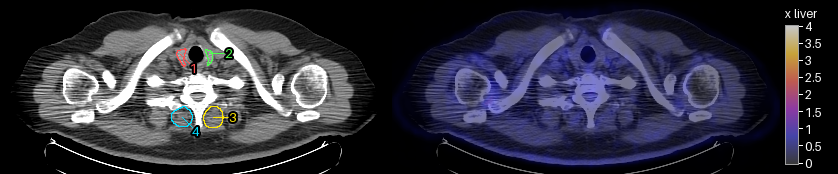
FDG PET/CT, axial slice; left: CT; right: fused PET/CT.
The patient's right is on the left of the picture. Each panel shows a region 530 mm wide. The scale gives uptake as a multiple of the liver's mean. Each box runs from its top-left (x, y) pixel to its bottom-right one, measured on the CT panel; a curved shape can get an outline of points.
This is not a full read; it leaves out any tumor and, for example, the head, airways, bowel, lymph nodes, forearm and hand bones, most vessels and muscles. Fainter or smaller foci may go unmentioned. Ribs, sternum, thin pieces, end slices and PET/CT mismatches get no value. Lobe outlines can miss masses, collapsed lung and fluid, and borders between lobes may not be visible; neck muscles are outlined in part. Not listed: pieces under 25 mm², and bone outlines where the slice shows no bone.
Level of the thoracic inlet.
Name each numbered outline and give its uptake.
1: right thyroid lobe
2: left thyroid lobe
3: left deep back muscles, mean uptake 0.4 times the liver's
4: right deep back muscles, mean uptake 0.5 times the liver's
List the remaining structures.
Left clavicle: outline (216, 30) (240, 51) (248, 61) (252, 72) (211, 39) and outline (255, 79) (276, 98) (285, 110) (290, 110) (290, 112) (287, 114) (266, 102) (257, 89); mean uptake 0.3 times the liver's
Right clavicle: outline (169, 35) (174, 36) (172, 41) (141, 71) (129, 97) (110, 110) (102, 112) (98, 110) (97, 100) (113, 97) (121, 92) (131, 81) (147, 51); mean uptake 0.4 times the liver's
Left humerus: (291, 65) to (326, 108); mean uptake 0.2 times the liver's
Right humerus: (63, 68) to (97, 106); mean uptake 0.3 times the liver's
Left scapula: (297, 109) to (318, 121) and (271, 76) to (282, 98); mean uptake 0.3 times the liver's
Right scapula: (72, 100) to (94, 122) and (103, 72) to (114, 87); mean uptake 0.5 times the liver's
Vertebrae (parts of three levels): (190, 73) to (204, 79) and (180, 80) to (216, 127) and (169, 101) to (180, 109); mean uptake 0.6 times the liver's
Right ribs: (147, 76) to (165, 87) and (170, 79) to (184, 84) and (147, 96) to (172, 105)
Left rib: (210, 77) to (242, 88)